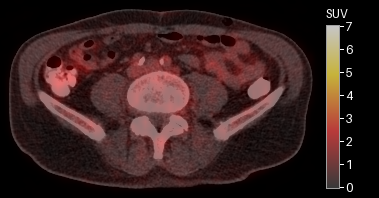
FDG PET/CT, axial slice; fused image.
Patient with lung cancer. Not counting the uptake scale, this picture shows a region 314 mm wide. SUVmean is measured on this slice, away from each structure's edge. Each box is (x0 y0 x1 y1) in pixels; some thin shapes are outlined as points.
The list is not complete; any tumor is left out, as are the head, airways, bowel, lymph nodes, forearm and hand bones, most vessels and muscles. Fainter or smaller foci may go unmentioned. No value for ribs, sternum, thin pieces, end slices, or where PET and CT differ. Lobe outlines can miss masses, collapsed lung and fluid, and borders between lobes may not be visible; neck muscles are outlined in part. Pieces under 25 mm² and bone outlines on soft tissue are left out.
Lower abdomen, at the iliac crests.
The left common iliac artery is at (160 56 171 66). Right common iliac artery at (132 53 143 64). Left common iliac vein at (143 58 159 71). Right common iliac vein at (127 64 140 77). Left deep back muscles (167 132 216 172): SUVmean 0.6. The right deep back muscles are at (106 132 151 172), SUVmean 0.6. Right gluteus medius: (55 118 79 135). Left psoas (189 73 225 111): SUVmean 0.7. Right psoas (92 75 125 114): SUVmean 0.7. The left ilium is at outline 280,85 283,89 279,98 262,114 247,121 225,140 215,138 214,130 221,122 254,107, SUVmean 1.0. Right ilium outline 38,90 99,125 105,133 102,140 94,140 50,111 38,97: SUVmean 1.1. Vertebrae (parts of two levels) (127 72 188 111) and (130 116 146 131) and (170 116 186 129) and outline 146,121 153,125 157,133 162,132 169,122 182,129 182,132 170,135 163,142 162,157 154,157 153,138 135,132: SUVmean 1.4.